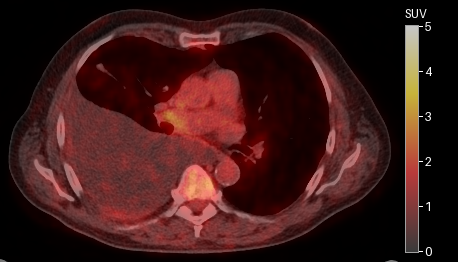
PET/CT with FDG, axial slice; fused image.
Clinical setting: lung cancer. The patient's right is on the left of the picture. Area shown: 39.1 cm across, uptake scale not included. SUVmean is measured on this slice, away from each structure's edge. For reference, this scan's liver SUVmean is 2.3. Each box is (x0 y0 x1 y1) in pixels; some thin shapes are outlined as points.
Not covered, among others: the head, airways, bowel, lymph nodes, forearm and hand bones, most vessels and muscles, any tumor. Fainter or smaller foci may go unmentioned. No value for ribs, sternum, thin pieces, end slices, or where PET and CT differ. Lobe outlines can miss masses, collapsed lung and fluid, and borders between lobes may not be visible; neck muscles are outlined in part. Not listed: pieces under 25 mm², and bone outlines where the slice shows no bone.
The slice passes through the chest.
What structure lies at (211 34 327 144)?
Left upper lobe, SUVmean 0.4, well below the liver.
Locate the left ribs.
At (314 61 330 103) and (326 130 334 153) and (304 167 322 198) and (214 192 228 211) and (237 213 250 218).
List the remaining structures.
Left lower lobe: (224 107 328 214); SUVmean 0.5, well below the liver
Right deep back muscles: (151 219 191 240); SUVmean 1.0
Left scapula: outline 357,144 359,144 360,149 355,162 342,172 334,184 326,186 320,192 317,192 321,186 336,179 343,163 354,152
Aorta: (180 76 210 107) and (214 158 240 186); SUVmean 1.6, below the liver
Right upper lobe: (92 38 211 130); SUVmean 0.6, well below the liver
Right scapula: (34 161 72 200)
Right lower lobe: (77 53 148 110); SUVmean 0.7, well below the liver
Right ribs: (77 36 111 70) and (58 116 63 147) and (64 164 82 197) and (165 200 177 214)
Sternum: (180 33 219 46)
Pulmonary artery: (163 70 239 133); SUVmean 1.7, below the liver
Left deep back muscles: (204 218 246 238); SUVmean 0.9
Vertebrae (parts of three levels): (175 165 214 201) and (204 205 214 212) and (177 210 216 224) and (195 225 200 235); SUVmean 2.0